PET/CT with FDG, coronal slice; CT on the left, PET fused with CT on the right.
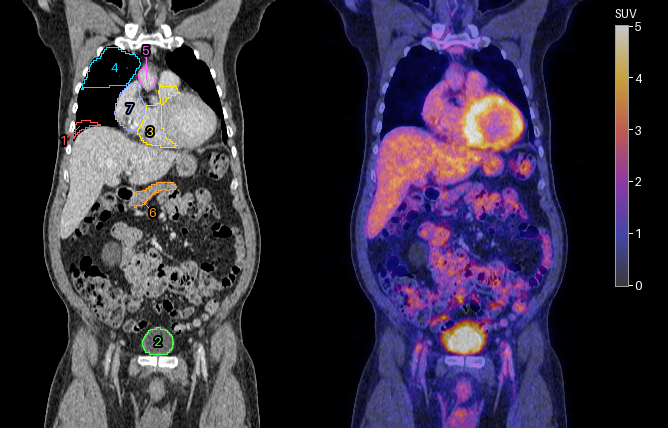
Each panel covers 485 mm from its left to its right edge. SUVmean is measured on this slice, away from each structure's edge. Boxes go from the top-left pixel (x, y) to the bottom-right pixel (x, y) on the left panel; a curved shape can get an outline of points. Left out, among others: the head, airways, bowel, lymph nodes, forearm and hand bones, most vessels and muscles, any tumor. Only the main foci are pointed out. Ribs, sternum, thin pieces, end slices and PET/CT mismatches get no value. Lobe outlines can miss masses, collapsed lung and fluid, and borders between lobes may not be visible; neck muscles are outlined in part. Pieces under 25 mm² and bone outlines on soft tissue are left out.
The plane lies in the front part of the trunk.
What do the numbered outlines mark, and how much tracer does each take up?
1: right lower lobe
2: urinary bladder, peak above SUV 5, the top of the scale
3: right ventricle, SUVmean 3.0
4: right upper lobe, SUVmean 0.5
5: aorta, SUVmean 1.8
6: pancreas, SUVmean 1.9
7: right atrium, SUVmean 2.4
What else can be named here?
Liver: (59, 126) to (182, 237); SUVmean 2.8
Right middle lobe: (76, 86) to (124, 127); SUVmean 0.5
Left upper lobe: outline (180, 47) (190, 49) (194, 59) (202, 62) (210, 73) (222, 113) (224, 130) (226, 131) (224, 140) (221, 129) (222, 118) (200, 97) (198, 91) (195, 91) (189, 83) (185, 82) (166, 63) (167, 54) (173, 53); SUVmean 0.5
Stomach: (175, 154) to (196, 175); SUVmean 2.8
Myocardium: (162, 92) to (215, 147); SUVmean 4.4
Left ventricle: (177, 101) to (210, 140); SUVmean 2.7
Left femoral artery: (199, 344) to (205, 367)
Right femoral artery: (104, 347) to (109, 373)
Left femoral vein: (194, 353) to (196, 359)
Right femoral vein: (112, 353) to (118, 371)
Portal and splenic vein: (125, 169) to (130, 175)
Pulmonary artery: (159, 71) to (177, 85); SUVmean 2.3
Left iliopsoas: (213, 327) to (229, 359)
Right iliopsoas: (82, 338) to (96, 361)
Left pubic bone near the pubic tubercle: (159, 357) to (177, 367); SUVmean 1.3
Right pubic bone near the pubic tubercle: (138, 357) to (155, 365); SUVmean 1.3
Left clavicle: (161, 26) to (170, 37)
Right clavicle: (125, 24) to (136, 38); SUVmean 1.5
Sternum: (131, 32) to (168, 48)
Right ribs: (115, 38) to (122, 48) and (97, 47) to (102, 55) and (82, 68) to (88, 76) and (75, 83) to (81, 93) and (72, 103) to (76, 112) and (70, 122) to (74, 132) and (67, 145) to (69, 153) and (64, 171) to (67, 179)
Left ribs: (178, 38) to (182, 44) and (194, 51) to (198, 59) and (210, 69) to (214, 78) and (216, 86) to (220, 97) and (223, 109) to (226, 117) and (227, 128) to (231, 136) and (232, 146) to (235, 157) and (233, 178) to (236, 185)